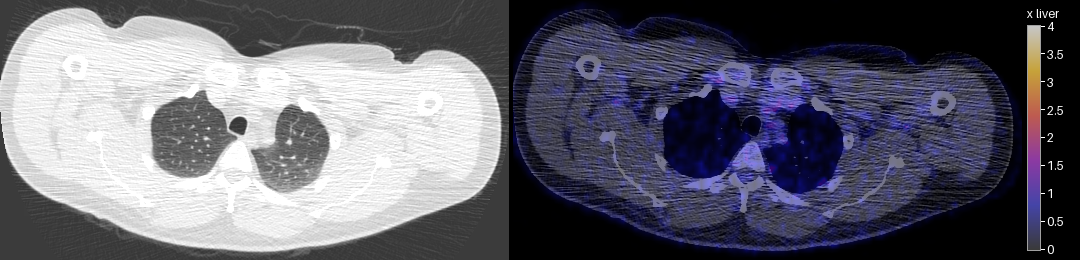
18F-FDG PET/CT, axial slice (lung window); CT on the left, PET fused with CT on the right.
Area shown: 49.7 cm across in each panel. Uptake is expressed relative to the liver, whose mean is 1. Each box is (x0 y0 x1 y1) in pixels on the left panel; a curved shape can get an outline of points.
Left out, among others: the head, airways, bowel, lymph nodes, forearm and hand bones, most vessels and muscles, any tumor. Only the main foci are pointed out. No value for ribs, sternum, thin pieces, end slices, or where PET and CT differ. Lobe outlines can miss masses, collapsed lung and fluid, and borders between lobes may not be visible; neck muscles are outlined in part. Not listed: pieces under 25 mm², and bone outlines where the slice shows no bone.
Chest.
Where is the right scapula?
Outline 91,131 100,131 102,134 102,157 111,173 152,203 151,205 140,205 135,196 111,177 100,159 98,144 87,139.
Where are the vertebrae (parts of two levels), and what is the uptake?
At (220 143 251 171) and (217 174 230 185) and (235 177 250 187) and (197 183 213 193) and (228 186 240 211) and (255 191 263 200); about 0.7 x liver.
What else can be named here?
Right ribs: (177 84 197 96) and (143 106 154 117) and (143 154 151 168) and (172 173 214 188)
Right clavicle: (204 62 237 86); about 0.6 x liver
Upper lobe of the right lung: (152 91 235 176); about 0.3 x liver
Left humerus: (417 91 442 115); about 0.2 x liver
Right paraspinal muscles: (197 188 227 213); about 0.3 x liver
Left scapula: outline 378,156 388,158 390,165 378,167 364,190 349,201 325,208 317,217 310,213 332,203 340,203 361,189 369,181
Upper lobe of the left lung: (252 107 327 190); about 0.3 x liver
Left clavicle: (258 68 290 89); about 0.5 x liver
Left paraspinal muscles: (235 192 262 216); about 0.3 x liver
Left ribs: (298 97 319 114) and (331 134 339 148) and (315 177 328 188) and outline 253,179 272,192 293,201 294,205 277,204 267,199 253,183
Right humerus: (63 54 87 79); about 0.2 x liver